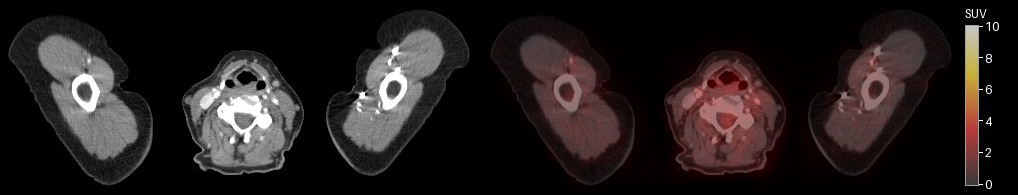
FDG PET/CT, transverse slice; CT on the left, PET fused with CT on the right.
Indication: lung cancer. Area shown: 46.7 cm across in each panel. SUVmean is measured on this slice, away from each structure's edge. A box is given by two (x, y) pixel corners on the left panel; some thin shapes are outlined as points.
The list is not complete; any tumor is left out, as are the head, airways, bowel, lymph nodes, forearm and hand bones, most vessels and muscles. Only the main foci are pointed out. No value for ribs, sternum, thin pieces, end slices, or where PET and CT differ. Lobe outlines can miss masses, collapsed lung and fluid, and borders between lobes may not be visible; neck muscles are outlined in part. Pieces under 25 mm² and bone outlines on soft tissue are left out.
The slice passes through the middle of the neck.
Left humerus (379, 67)-(406, 110): mean SUV 0.9. Right humerus, (72, 73)-(99, 111), mean SUV 1.0. Cervical vertebrae (parts of two levels) at (218, 97)-(271, 131) and (244, 132)-(249, 141).